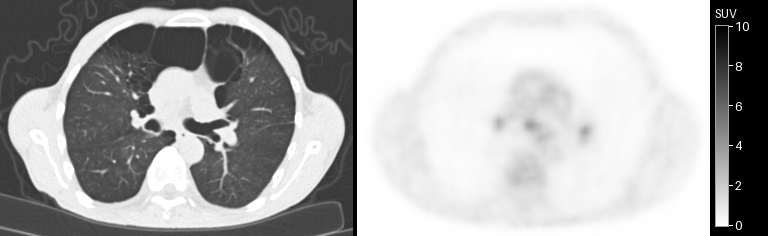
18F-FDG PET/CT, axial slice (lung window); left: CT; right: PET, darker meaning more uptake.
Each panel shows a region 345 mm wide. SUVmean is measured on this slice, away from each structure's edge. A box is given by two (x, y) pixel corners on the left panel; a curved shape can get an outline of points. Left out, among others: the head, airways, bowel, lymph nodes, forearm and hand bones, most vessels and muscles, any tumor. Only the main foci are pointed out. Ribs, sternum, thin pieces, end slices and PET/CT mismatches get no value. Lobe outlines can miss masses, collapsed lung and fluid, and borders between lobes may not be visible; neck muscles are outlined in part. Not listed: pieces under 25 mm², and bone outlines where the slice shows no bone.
Thoracic level.
Left lower lobe (191, 120)-(294, 207): SUVmean 0.4. Right lower lobe (67, 130)-(173, 203): SUVmean 0.3. Right middle lobe: (65, 121)-(101, 144). Left upper lobe (215, 36)-(295, 137) and (208, 46)-(218, 56): SUVmean 0.3. Right upper lobe, (64, 41)-(157, 141), SUVmean 0.3. The aorta is at (160, 69)-(193, 95) and (180, 136)-(203, 162), SUVmean 1.4. Pulmonary artery (191, 89)-(213, 119) and (224, 129)-(234, 142) and (163, 111)-(170, 115): SUVmean 1.5. Left deep back muscles (172, 206)-(202, 222): SUVmean 0.7. The right deep back muscles are at (135, 205)-(162, 221), SUVmean 0.8. The left scapula is at outline (311, 141) (318, 141) (319, 149) (305, 158) (294, 178) (275, 198) (271, 199) (270, 197) (291, 178) (303, 159) (306, 146). Right scapula at outline (34, 129) (41, 131) (46, 136) (49, 153) (67, 187) (59, 181) (45, 148) (32, 138) (30, 132). The sternum is at (166, 13)-(209, 26). Vertebrae (parts of two levels), (147, 148)-(185, 190) and (152, 196)-(185, 208) and (164, 211)-(168, 218), SUVmean 2.0. Right ribs at (106, 23)-(130, 38) and (67, 65)-(79, 82) and (57, 103)-(63, 118) and (58, 136)-(65, 151) and (64, 163)-(73, 178) and (77, 193)-(93, 207). Left ribs at (240, 17)-(268, 42) and (291, 79)-(299, 91) and (295, 112)-(300, 127) and (288, 143)-(294, 159) and (272, 169)-(282, 187) and (247, 199)-(263, 210).